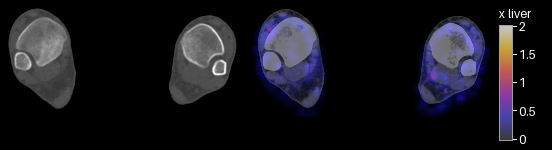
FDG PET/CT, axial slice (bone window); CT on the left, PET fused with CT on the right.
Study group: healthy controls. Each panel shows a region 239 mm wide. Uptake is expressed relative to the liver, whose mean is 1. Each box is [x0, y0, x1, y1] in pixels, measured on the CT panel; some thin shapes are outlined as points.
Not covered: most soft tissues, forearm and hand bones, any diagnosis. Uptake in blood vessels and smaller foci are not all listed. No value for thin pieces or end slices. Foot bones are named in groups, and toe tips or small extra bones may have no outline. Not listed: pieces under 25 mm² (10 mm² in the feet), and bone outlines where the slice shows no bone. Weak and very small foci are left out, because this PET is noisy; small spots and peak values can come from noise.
The slice passes through the lower legs.
Left fibula, [211, 59, 226, 75], mean uptake 0.2 times the liver's. Right fibula [14, 51, 32, 70]: mean uptake 0.1 times the liver's. The left tibia is at [180, 23, 224, 68], mean uptake 0.1 times the liver's. Right tibia, [16, 17, 66, 66], mean uptake 0.1 times the liver's.